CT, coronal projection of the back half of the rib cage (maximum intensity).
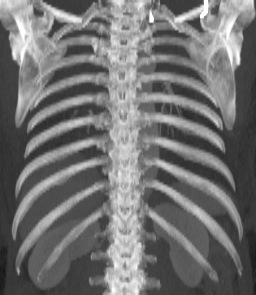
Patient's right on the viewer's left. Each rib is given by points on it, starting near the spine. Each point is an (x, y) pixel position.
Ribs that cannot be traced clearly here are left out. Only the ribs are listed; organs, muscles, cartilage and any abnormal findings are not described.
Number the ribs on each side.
Right 1st rib: (101, 8)
Right 2nd rib: (99, 17) (77, 18)
Right 3rd rib: (98, 26)
Right 4th rib: (95, 44) (74, 41)
Right 5th rib: (93, 59) (72, 60)
Right 6th rib: (93, 77) (72, 80) (51, 88)
Right 7th rib: (93, 98) (72, 101) (52, 110)
Right 8th rib: (94, 121) (73, 123) (53, 131)
Right 9th rib: (95, 140) (74, 147) (54, 155)
Right 10th rib: (96, 160) (75, 168) (54, 179)
Right 11th rib: (96, 186) (75, 199) (55, 214)
Right 12th rib: (96, 215) (76, 231) (55, 254)
Left 1st rib: (160, 8)
Left 4th rib: (153, 41) (174, 40)
Left 5th rib: (152, 59) (173, 59) (192, 66)
Left 6th rib: (151, 76) (172, 76) (192, 84)
Left 7th rib: (151, 96) (172, 99) (193, 105)
Left 8th rib: (152, 118) (173, 120) (195, 129)
Left 9th rib: (153, 140) (175, 146) (196, 154)
Left 10th rib: (154, 160) (175, 171) (196, 182)
Left 11th rib: (154, 183) (175, 195) (196, 211)
Left 12th rib: (155, 216) (176, 234) (197, 255)